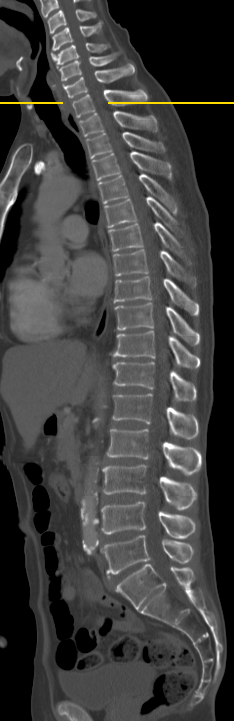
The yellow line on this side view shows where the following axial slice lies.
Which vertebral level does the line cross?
Level: T1.
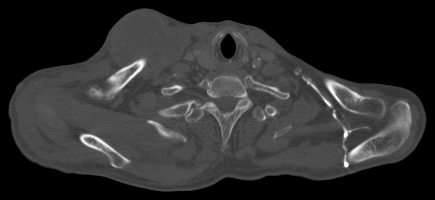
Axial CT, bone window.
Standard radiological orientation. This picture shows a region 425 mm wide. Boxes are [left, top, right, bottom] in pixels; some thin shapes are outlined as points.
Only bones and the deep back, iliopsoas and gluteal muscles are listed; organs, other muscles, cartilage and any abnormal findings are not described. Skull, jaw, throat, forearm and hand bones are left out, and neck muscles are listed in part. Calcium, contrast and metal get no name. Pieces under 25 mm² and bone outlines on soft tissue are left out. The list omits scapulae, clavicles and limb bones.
T1 vertebra: [207, 75, 247, 97] and outline 247,100 252,101 252,105 235,121 227,147 222,150 221,126 207,109 216,108 224,114 236,106 246,105. Part of T2: [185, 101, 215, 122] and [253, 106, 266, 120]. Left 1st rib at [270, 86, 289, 99] and [249, 78, 268, 92]. Left 2nd rib at [264, 105, 276, 116]. Right 1st rib at [162, 85, 184, 94]. The right 2nd rib is at [159, 100, 198, 116]. Left deep back muscles at [234, 118, 260, 147]. Right deep back muscles: [191, 118, 218, 150].